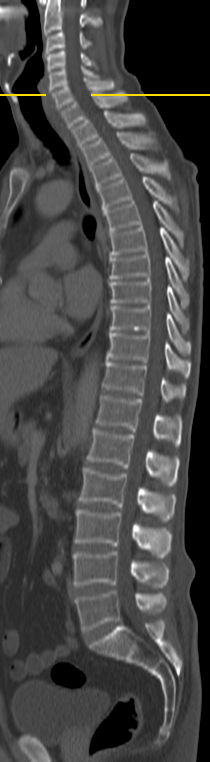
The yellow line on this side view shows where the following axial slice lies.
Level: C6.
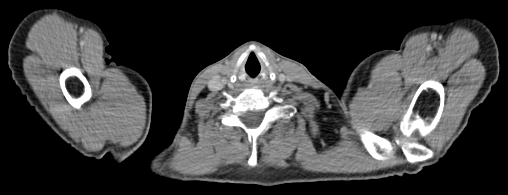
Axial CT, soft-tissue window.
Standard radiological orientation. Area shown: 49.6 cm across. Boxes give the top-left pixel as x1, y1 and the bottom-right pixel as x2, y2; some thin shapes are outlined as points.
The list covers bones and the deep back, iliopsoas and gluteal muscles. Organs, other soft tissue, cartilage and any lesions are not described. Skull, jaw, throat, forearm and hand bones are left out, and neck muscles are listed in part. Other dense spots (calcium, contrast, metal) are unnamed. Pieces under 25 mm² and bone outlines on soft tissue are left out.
The C6 vertebra is at x1=220 y1=90 x2=281 y2=112 and x1=225 y1=119 x2=244 y2=127. Part of C7: outline 285,105 293,106 295,112 289,118 280,116 274,119 255,137 255,164 250,164 248,160 253,155 254,139 245,128 256,130 268,111 and x1=222 y1=116 x2=236 y2=122. The left clavicle is at x1=362 y1=132 x2=396 y2=159. Left humerus: x1=401 y1=79 x2=444 y2=136. The right humerus is at x1=59 y1=66 x2=90 y2=107. Left scapula at x1=396 y1=134 x2=431 y2=161. The left deep back muscles (part) are at x1=262 y1=134 x2=290 y2=161. The right deep back muscles (part) are at x1=216 y1=133 x2=246 y2=159.